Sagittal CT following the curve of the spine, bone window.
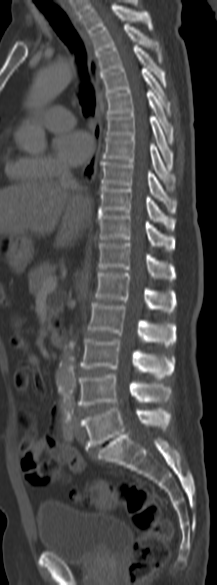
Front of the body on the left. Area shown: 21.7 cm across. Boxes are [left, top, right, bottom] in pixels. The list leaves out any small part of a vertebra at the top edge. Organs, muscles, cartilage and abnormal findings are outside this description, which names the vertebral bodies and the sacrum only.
[{"structure": "T1", "location": "[71, 0, 87, 11] (cut by the top edge)"}, {"structure": "T2", "location": "[81, 12, 100, 29]"}, {"structure": "T3", "location": "[91, 31, 111, 50]"}, {"structure": "T4", "location": "[99, 51, 120, 70]"}, {"structure": "T5", "location": "[104, 72, 128, 92]"}, {"structure": "T6", "location": "[108, 93, 133, 113]"}, {"structure": "T7", "location": "[108, 117, 134, 134]"}, {"structure": "T8", "location": "[105, 141, 134, 160]"}, {"structure": "T9", "location": "[104, 165, 133, 185]"}, {"structure": "T10", "location": "[101, 189, 131, 210]"}, {"structure": "T11", "location": "[101, 216, 130, 236]"}, {"structure": "T12", "location": "[99, 243, 130, 266]"}, {"structure": "L1", "location": "[98, 273, 129, 299]"}, {"structure": "L2", "location": "[90, 303, 123, 332]"}, {"structure": "L3", "location": "[83, 339, 119, 368]"}, {"structure": "L4", "location": "[81, 375, 116, 404]"}, {"structure": "L5", "location": "[84, 408, 123, 443]"}, {"structure": "sacrum and coccyx", "location": "[98, 432, 194, 563]"}]